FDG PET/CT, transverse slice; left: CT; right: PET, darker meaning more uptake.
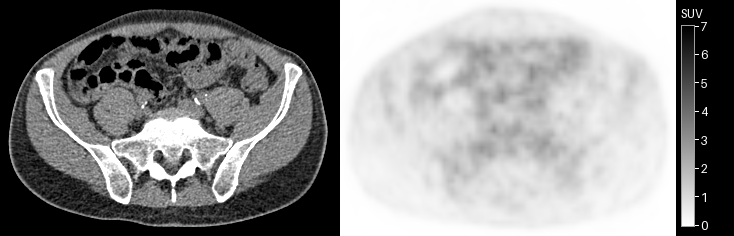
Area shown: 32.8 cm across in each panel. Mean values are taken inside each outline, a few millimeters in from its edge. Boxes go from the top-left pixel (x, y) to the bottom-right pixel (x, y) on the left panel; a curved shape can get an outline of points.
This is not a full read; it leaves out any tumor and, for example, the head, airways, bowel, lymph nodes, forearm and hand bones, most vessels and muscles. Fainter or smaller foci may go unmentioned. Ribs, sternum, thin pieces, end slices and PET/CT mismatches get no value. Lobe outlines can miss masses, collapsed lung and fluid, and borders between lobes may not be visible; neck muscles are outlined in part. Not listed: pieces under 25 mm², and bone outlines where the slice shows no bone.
The slice passes through the pelvis.
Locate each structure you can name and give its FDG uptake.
Outlined structures:
Right iliac vein: (134, 110) to (142, 118)
Left deep back muscles: (179, 176) to (210, 205); SUVmean 0.8
Right deep back muscles: (134, 179) to (167, 206); SUVmean 0.9
Right gluteus maximus: (91, 187) to (99, 192)
Left gluteus medius: (242, 89) to (310, 180); SUVmean 0.6
Right gluteus medius: (26, 101) to (102, 182); SUVmean 0.6
Left iliopsoas: (205, 78) to (283, 135); SUVmean 0.8
Right iliopsoas: (56, 89) to (135, 141); SUVmean 0.9
Left ilium: outline (285, 62) (292, 62) (301, 70) (286, 112) (247, 152) (232, 194) (219, 202) (213, 191) (217, 170) (236, 142) (256, 135) (276, 115) (284, 97); SUVmean 1.4
Right ilium: outline (45, 67) (53, 69) (53, 100) (65, 125) (90, 144) (109, 147) (126, 169) (132, 183) (129, 202) (117, 202) (111, 197) (107, 179) (94, 156) (59, 128) (48, 114) (36, 78) (36, 73); SUVmean 1.4
Sacrum: (111, 116) to (232, 194); SUVmean 2.0